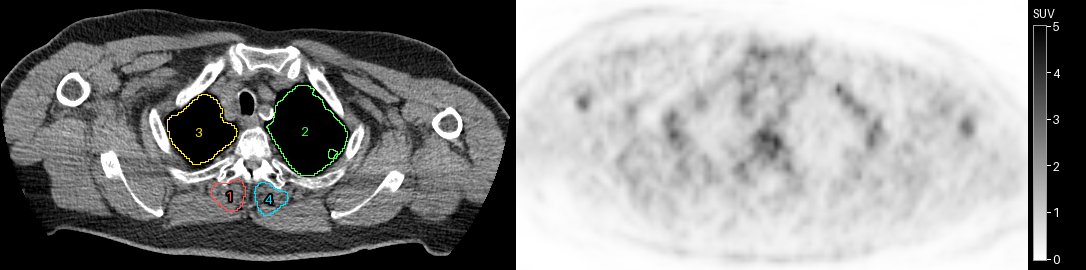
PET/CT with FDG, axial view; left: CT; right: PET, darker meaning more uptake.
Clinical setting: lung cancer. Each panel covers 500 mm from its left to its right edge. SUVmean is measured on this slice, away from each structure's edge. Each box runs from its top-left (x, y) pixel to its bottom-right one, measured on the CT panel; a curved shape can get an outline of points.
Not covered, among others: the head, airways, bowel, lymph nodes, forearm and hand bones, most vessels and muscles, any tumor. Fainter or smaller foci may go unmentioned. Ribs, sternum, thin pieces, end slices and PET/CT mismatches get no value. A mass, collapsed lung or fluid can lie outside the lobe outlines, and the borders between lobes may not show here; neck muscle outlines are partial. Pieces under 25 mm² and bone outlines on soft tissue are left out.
Level of the thoracic inlet.
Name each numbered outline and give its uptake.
1: right paraspinal muscles, mean SUV 0.9
2: upper lobe of the left lung, mean SUV 0.7
3: upper lobe of the right lung, mean SUV 0.8
4: left paraspinal muscles, mean SUV 1.0
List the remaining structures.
Left clavicle: (288, 59) to (301, 78)
Right clavicle: (227, 46) to (242, 73)
Left humerus: (432, 107) to (461, 138); mean SUV 1.8
Right humerus: (57, 72) to (89, 106); mean SUV 1.2
Left scapula: outline (394, 169) (403, 175) (394, 191) (382, 188) (375, 194) (374, 199) (369, 199) (356, 210) (340, 217) (332, 215) (333, 212) (348, 211) (361, 204); mean SUV 1.4
Right scapula: outline (110, 149) (114, 151) (132, 193) (139, 200) (143, 197) (146, 207) (160, 209) (159, 215) (149, 212) (138, 203) (119, 177) (106, 175) (101, 157); mean SUV 1.3
Sternum: (236, 44) to (296, 71)
Vertebrae (parts of two levels): (235, 128) to (270, 156) and (218, 159) to (250, 182) and (254, 162) to (283, 188); mean SUV 2.9
Right ribs: outline (212, 63) (218, 63) (220, 67) (213, 81) (185, 104) (177, 105) (178, 95) (194, 85) (206, 66) and (151, 111) to (168, 151) and outline (232, 155) (232, 162) (210, 178) (188, 182) (171, 171) (172, 168) (183, 172) (203, 171)
Left ribs: outline (310, 69) (317, 69) (322, 74) (342, 108) (342, 116) (312, 85) (309, 79) and (346, 126) to (362, 158) and outline (271, 158) (297, 176) (308, 179) (316, 179) (340, 169) (342, 175) (331, 184) (308, 187) (282, 176) (271, 163)